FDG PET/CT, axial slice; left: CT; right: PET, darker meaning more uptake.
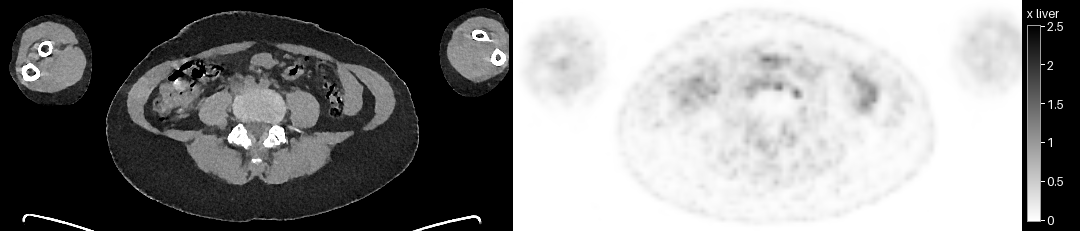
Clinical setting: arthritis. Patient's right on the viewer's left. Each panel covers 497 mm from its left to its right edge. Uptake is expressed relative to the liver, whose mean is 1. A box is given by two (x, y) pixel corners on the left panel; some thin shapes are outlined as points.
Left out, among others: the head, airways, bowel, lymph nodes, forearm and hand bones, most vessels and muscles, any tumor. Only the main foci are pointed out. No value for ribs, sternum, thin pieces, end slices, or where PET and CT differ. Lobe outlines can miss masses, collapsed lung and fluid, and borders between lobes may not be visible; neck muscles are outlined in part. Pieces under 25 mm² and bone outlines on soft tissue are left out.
The slice passes through the abdomen.
On this slice:
Left iliac artery: (260, 77)-(270, 85)
Right iliac artery: (245, 76)-(254, 84)
Left iliac vein: (246, 85)-(254, 89)
Right iliac vein: (235, 85)-(240, 90)
Left paraspinal muscles: (266, 139)-(325, 181); about 0.2 x liver
Right paraspinal muscles: (189, 137)-(250, 181); about 0.2 x liver
Left psoas muscle: (288, 91)-(317, 125); about 0.2 x liver
Right psoas muscle: (200, 91)-(230, 124); about 0.2 x liver
Vertebrae (parts of two levels): (242, 115)-(251, 118) and (229, 122)-(246, 143) and (270, 122)-(284, 141) and (289, 127)-(303, 134) and (235, 135)-(248, 146) and (266, 135)-(278, 146)